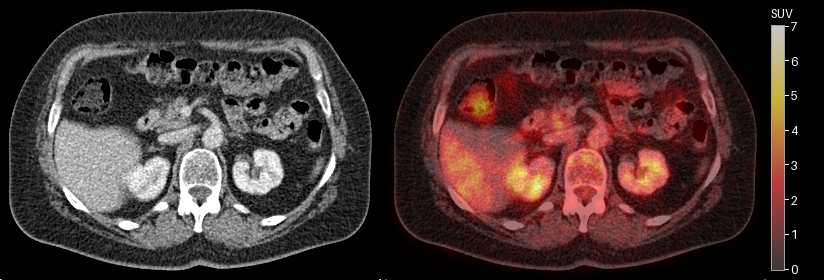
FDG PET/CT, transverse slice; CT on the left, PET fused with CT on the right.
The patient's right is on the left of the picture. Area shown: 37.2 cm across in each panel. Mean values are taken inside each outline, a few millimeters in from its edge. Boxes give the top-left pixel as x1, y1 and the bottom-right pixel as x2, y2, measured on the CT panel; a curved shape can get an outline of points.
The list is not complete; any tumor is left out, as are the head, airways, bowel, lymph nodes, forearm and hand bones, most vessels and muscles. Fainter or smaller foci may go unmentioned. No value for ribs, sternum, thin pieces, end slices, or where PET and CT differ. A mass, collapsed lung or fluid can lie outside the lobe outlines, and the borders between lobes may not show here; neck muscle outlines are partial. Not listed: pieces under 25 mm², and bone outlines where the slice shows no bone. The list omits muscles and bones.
Abdominal level.
The left adrenal gland is at x1=230 y1=133 x2=242 y2=137. Left kidney x1=232 y1=149 x2=283 y2=192: SUVmean 3.2. The right kidney is at x1=126 y1=157 x2=169 y2=199, SUVmean 3.6. Liver x1=55 y1=120 x2=138 y2=211: SUVmean 2.3. Pancreas x1=158 y1=98 x2=186 y2=128: SUVmean 2.6. Spleen: x1=313 y1=158 x2=322 y2=176. Aorta, x1=203 y1=126 x2=223 y2=148, SUVmean 2.4. The inferior vena cava is at x1=158 y1=129 x2=186 y2=143, SUVmean 2.3.
On PET there is increased uptake at x1=146 y1=177 x2=156 y2=192, in or next to the right kidney (peak SUV 6.1 in this picture).